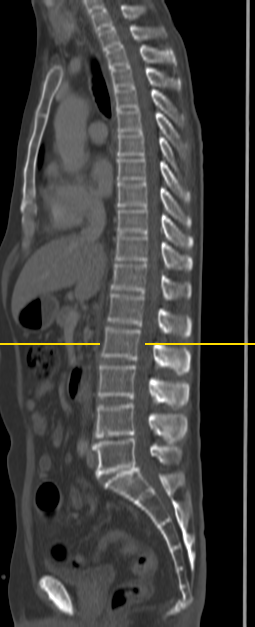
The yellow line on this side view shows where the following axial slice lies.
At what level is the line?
The slice is at L2.
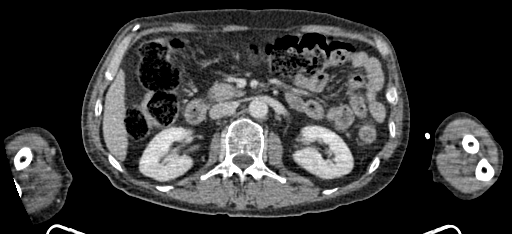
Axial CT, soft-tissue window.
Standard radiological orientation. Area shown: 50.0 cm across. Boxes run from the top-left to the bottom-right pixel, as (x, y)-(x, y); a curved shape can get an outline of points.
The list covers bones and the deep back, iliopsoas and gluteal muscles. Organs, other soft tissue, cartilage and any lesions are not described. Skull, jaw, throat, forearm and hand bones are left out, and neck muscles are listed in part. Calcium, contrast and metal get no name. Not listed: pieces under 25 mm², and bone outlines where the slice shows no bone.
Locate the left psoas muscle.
At (268, 134)-(282, 165).
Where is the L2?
Outline (241, 118) (259, 124) (262, 129) (260, 159) (264, 166) (283, 178) (283, 182) (268, 174) (254, 177) (244, 173) (241, 176) (236, 171) (230, 176) (224, 176) (220, 171) (201, 179) (226, 159) (226, 134) (229, 126).
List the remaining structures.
Right ribs: (95, 100)-(100, 114) and (109, 155)-(120, 170) and (157, 186)-(171, 190)
Right psoas muscle: (209, 135)-(217, 160)
Left ribs: (386, 92)-(396, 102) and (389, 123)-(394, 136) and (369, 158)-(379, 171) and (324, 188)-(337, 192)
Right paraspinal muscles: (177, 178)-(237, 203)
Left paraspinal muscles: (246, 178)-(313, 207)